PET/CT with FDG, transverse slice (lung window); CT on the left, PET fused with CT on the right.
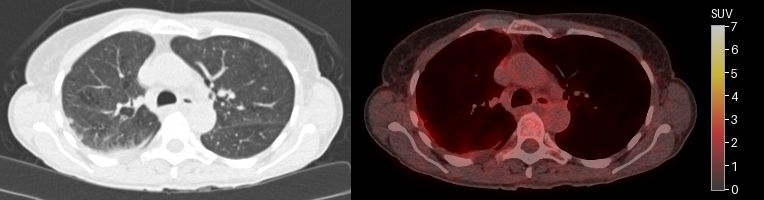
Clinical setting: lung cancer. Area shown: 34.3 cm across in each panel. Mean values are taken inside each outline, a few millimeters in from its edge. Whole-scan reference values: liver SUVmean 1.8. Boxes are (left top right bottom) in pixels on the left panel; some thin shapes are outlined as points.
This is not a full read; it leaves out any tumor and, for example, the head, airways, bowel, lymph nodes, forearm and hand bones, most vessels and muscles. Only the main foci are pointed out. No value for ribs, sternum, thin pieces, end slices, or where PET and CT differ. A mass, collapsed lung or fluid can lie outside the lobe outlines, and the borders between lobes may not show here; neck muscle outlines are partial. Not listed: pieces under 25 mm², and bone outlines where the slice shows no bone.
Chest.
| Structure | Location | Uptake |
|---|---|---|
| left lower lobe | (201 123 285 159) | SUVmean 0.5, well below the liver |
| left upper lobe | (170 35 294 126) | SUVmean 0.4, well below the liver |
| right upper lobe | (61 30 160 152) | SUVmean 0.7, well below the liver |
| aorta | (153 53 192 86) and (189 103 215 131) | SUVmean 1.3, below the liver |
| left deep back muscles | (179 161 211 179) | SUVmean 0.8 |
| right deep back muscles | (133 160 169 177) | SUVmean 0.8 |
| left scapula | (258 124 314 172) | - |
| right scapula | (34 122 90 171) | - |
| sternum | (153 20 193 36) | - |
| vertebrae (parts of two levels) | outline 173,113 180,113 188,123 189,145 206,153 211,162 205,163 195,157 185,157 175,163 164,157 142,162 141,155 162,145 162,124 and (172 167 175 176) | SUVmean 1.8 |
| right ribs | (105 24 126 35) and (56 72 63 94) and (56 112 61 126) and (65 132 77 148) and (90 157 117 165) | - |
| left ribs | (213 29 248 37) and (287 61 298 83) and (290 107 297 125) and (273 133 285 149) and (192 137 214 158) and (225 160 254 166) | - |